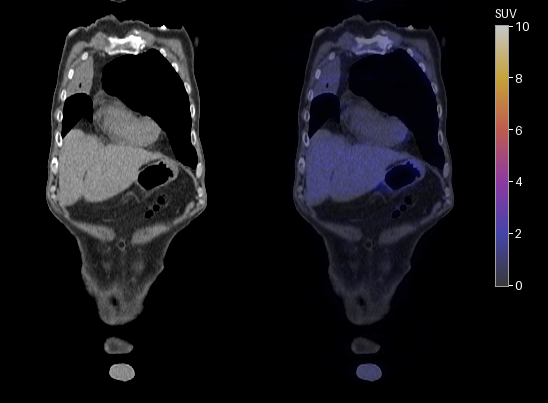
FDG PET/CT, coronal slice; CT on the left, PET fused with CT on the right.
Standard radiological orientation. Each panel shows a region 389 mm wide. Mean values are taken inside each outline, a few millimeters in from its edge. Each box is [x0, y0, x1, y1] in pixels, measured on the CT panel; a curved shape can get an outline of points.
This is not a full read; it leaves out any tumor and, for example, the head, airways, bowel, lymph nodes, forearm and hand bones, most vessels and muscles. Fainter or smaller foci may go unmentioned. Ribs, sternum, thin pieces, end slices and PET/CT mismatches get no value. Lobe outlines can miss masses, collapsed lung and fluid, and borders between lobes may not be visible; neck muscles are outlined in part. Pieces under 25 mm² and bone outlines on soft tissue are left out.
The plane lies in the front part of the trunk.
[{"structure": "liver", "location": "[57, 129, 160, 205]", "uptake": "mean SUV 1.0"}, {"structure": "lower lobe of the right lung", "location": "[62, 129, 68, 134]"}, {"structure": "middle lobe of the right lung", "location": "[62, 97, 91, 128]", "uptake": "mean SUV 0.1"}, {"structure": "upper lobe of the left lung", "location": "[103, 51, 196, 166]", "uptake": "mean SUV 0.2"}, {"structure": "stomach with its contents", "location": "[134, 159, 177, 190]", "uptake": "mean SUV 0.7"}, {"structure": "heart muscle", "location": "[137, 116, 162, 141]"}, {"structure": "left ventricle", "location": "[146, 124, 155, 134]"}, {"structure": "right ventricle", "location": "[101, 101, 148, 145]", "uptake": "mean SUV 0.6"}, {"structure": "sternum", "location": "[109, 36, 138, 53]"}, {"structure": "right ribs", "location": "[82, 52, 87, 59] and [68, 69, 72, 78] and [60, 90, 64, 100] and [57, 112, 61, 121] and [55, 133, 61, 143] and [51, 157, 56, 168]"}, {"structure": "left ribs", "location": "[160, 49, 164, 55] and [172, 64, 177, 70] and [184, 82, 189, 93] and [190, 105, 194, 117] and [190, 131, 195, 143]"}]